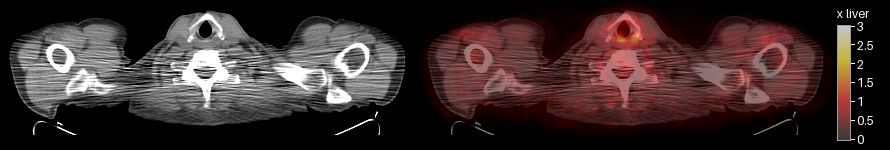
[18F]FDG PET/CT, axial view; CT on the left, PET fused with CT on the right.
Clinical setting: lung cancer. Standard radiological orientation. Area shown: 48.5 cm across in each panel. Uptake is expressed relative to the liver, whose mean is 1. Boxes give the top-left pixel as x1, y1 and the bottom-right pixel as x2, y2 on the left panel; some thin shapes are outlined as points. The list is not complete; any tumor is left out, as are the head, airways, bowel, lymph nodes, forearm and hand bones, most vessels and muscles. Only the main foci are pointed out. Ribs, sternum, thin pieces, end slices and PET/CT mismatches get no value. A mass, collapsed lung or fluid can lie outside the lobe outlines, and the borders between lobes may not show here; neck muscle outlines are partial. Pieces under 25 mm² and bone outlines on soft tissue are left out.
The slice passes through the lower neck.
Outlined structures:
Left deep back muscles (part): x1=213 y1=83 x2=234 y2=105; mean uptake 0.5 times the liver's
Right deep back muscles (part): x1=177 y1=85 x2=199 y2=104; mean uptake 0.5 times the liver's
Left clavicle: x1=280 y1=65 x2=326 y2=88; mean uptake 0.4 times the liver's
Right clavicle: x1=89 y1=77 x2=104 y2=86
Left humerus: x1=335 y1=42 x2=369 y2=76; mean uptake 0.4 times the liver's
Right humerus: x1=46 y1=43 x2=72 y2=72; mean uptake 0.6 times the liver's
Left scapula: x1=326 y1=72 x2=349 y2=101
Right scapula: x1=67 y1=69 x2=89 y2=92; mean uptake 0.3 times the liver's
Vertebrae (parts of two levels): outline 202,51 214,51 221,63 235,62 230,67 222,65 228,77 215,80 211,84 208,106 204,105 206,101 202,88 195,81 182,78 182,72 175,69 186,67 194,55 and x1=229 y1=76 x2=238 y2=82; mean uptake 0.7 times the liver's
A focus of increased uptake lies in the lower neck, near the midline, in front of the spine, at x1=198 y1=34 x2=206 y2=41; peak uptake 1.7 times the liver's mean. Focal uptake in the lower neck, left of the midline, in front of the spine, at x1=213 y1=34 x2=220 y2=41: peak uptake 1.7 times the liver's mean.